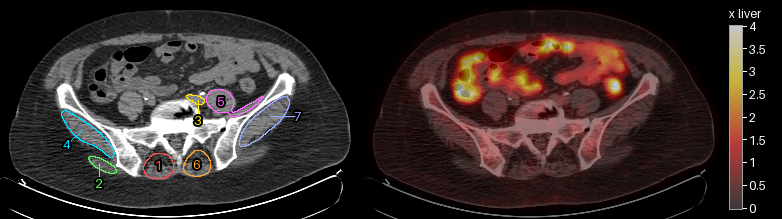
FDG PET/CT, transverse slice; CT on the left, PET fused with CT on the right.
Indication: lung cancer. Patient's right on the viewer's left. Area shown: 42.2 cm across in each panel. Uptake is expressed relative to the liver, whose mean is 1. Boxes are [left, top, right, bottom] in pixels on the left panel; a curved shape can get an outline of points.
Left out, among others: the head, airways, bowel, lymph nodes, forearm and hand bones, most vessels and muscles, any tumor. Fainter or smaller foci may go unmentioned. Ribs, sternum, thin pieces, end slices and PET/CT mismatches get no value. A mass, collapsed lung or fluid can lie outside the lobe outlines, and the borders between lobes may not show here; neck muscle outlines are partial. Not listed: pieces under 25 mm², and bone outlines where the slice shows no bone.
The slice passes through the pelvis.
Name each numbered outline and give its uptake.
1: right deep back muscles, mean uptake 0.3 times the liver's
2: right gluteus maximus
3: left iliac vein
4: right gluteus medius, mean uptake 0.4 times the liver's
5: left iliopsoas, mean uptake 0.3 times the liver's
6: left deep back muscles, mean uptake 0.3 times the liver's
7: left gluteus medius, mean uptake 0.3 times the liver's
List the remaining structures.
Left iliac artery: [199, 92, 204, 97]
Right iliac artery: [143, 91, 151, 99]
Right iliac vein: [147, 98, 153, 105]
Left gluteus maximus: [239, 146, 265, 162]
Right psoas: [118, 92, 142, 116]; mean uptake 0.4 times the liver's
Right iliacus: [92, 114, 114, 125]
Left ilium: outline 284,73 293,79 290,94 286,93 272,100 244,122 234,144 235,157 225,167 217,169 214,150 228,120 255,109; mean uptake 0.7 times the liver's
Right ilium: outline 64,83 71,87 80,106 92,118 122,132 140,160 136,176 116,165 115,150 99,128 82,115 61,106 57,89; mean uptake 0.7 times the liver's
Sacrum: outline 196,115 202,120 223,119 225,123 202,142 193,138 181,155 179,163 161,143 157,142 150,147 130,140 124,134 125,129 148,127 153,118 183,120; mean uptake 0.5 times the liver's
Vertebra: [152, 101, 198, 118]
There is increased uptake outside the named organs at [90, 52, 121, 101], [244, 78, 257, 93], [236, 49, 255, 64] and [126, 68, 136, 81] (highest among them: peak above 4 times the liver's mean, the top of the scale). Uptake is also increased at [174, 38, 209, 53] and [152, 71, 175, 91] (highest among them: peak uptake 3.9 times the liver's mean).